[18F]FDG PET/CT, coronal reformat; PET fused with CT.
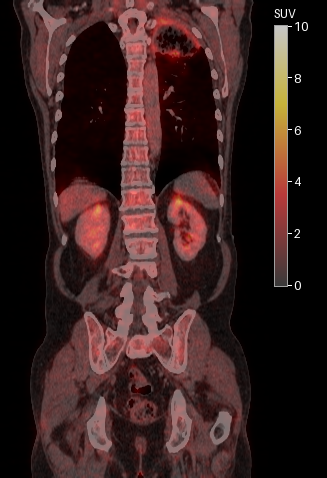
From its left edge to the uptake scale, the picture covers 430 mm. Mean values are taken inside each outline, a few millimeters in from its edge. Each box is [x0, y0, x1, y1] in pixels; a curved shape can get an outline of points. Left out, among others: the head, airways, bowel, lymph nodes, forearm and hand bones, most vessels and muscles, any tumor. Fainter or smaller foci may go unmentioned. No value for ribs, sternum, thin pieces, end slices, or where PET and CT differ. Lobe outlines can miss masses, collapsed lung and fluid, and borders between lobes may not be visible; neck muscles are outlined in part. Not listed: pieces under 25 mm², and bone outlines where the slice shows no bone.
The plane lies in the back part of the trunk.
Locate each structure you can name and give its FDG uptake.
| Structure | Location | Uptake |
|---|---|---|
| left kidney | [167, 199, 206, 260] | SUVmean 2.7, above the liver |
| right kidney | [75, 204, 109, 256] | SUVmean 3.0, above the liver |
| liver | [59, 184, 105, 220] | SUVmean 2.0 |
| left lower lobe | [155, 66, 218, 192] | SUVmean 0.5, well below the liver |
| right lower lobe | [56, 64, 125, 198] | SUVmean 0.5, well below the liver |
| left upper lobe | [155, 49, 210, 85] and [183, 47, 186, 51] | SUVmean 0.6, well below the liver |
| right upper lobe | [65, 24, 122, 81] | SUVmean 0.5, well below the liver |
| spleen | [173, 171, 217, 209] | SUVmean 1.0, below the liver |
| aorta | [143, 64, 161, 155] | SUVmean 1.8, similar to the liver |
| left deep back muscles | [134, 0, 149, 10] | - |
| right deep back muscles | [106, 0, 124, 16] and [104, 304, 108, 308] | SUVmean 1.8 |
| left gluteus maximus | [210, 349, 239, 410] and [211, 454, 227, 477] | SUVmean 1.0 |
| right gluteus maximus | [42, 345, 75, 477] | SUVmean 1.0 |
| left gluteus medius | [188, 317, 209, 380] | SUVmean 1.1 |
| right gluteus medius | [73, 319, 88, 376] | SUVmean 1.2 |
| left psoas | [157, 221, 175, 291] | SUVmean 1.2 |
| right psoas | [108, 219, 121, 265] | SUVmean 1.1 |
| left hip bone | [166, 390, 190, 451] | SUVmean 1.0 |
| left ilium | [168, 309, 194, 372] | SUVmean 1.9 |
| right ilium | [84, 311, 107, 374] | SUVmean 1.8 |
| right hip bone | [87, 397, 110, 451] | SUVmean 1.0 |
| sacrum | [126, 324, 172, 366] and [103, 328, 127, 368] | SUVmean 1.7 |
| left femur | [210, 412, 229, 443] | SUVmean 0.4 |
| left scapula | outline 208,4 215,4 215,6 217,9 217,29 218,30 218,35 220,37 220,44 221,45 221,50 222,51 222,55 223,56 223,61 226,66 226,72 225,73 225,76 226,77 226,95 225,96 223,96 221,93 221,90 224,85 224,79 225,78 225,75 223,72 223,66 222,65 223,63 223,60 221,57 221,49 220,48 220,43 219,42 219,37 218,36 218,32 215,27 215,24 213,23 213,22 211,20 210,20 208,16 205,16 204,13 202,12 201,10 201,6 207,6 | SUVmean 1.5 |
| right scapula | outline 29,0 42,0 42,8 50,17 54,19 63,17 64,19 64,23 61,23 53,30 48,45 47,83 50,88 49,95 45,78 48,30 39,11 29,8 | SUVmean 1.0 |
| vertebrae (parts of 17 levels) | [126, 0, 133, 6] and [147, 4, 152, 8] and [119, 9, 145, 21] and [120, 19, 146, 42] and [125, 41, 145, 57] and [126, 60, 144, 74] and [127, 75, 142, 91] and [125, 92, 142, 106] and [124, 109, 144, 125] and [123, 127, 146, 143] and [120, 146, 148, 164] and [120, 167, 151, 185] and [119, 187, 154, 209] and [122, 214, 156, 233] and [125, 238, 156, 258] and [112, 262, 132, 276] and [139, 262, 156, 276] and [120, 283, 132, 314] and [143, 287, 168, 306] and [115, 306, 132, 327] and [142, 306, 160, 325] | SUVmean 2.2 |
| right ribs | [109, 24, 115, 31] and [66, 36, 74, 46] and [120, 39, 123, 48] and [59, 54, 65, 65] and [57, 73, 63, 81] and [56, 92, 62, 100] and [56, 111, 60, 121] and [52, 131, 56, 141] and [51, 157, 55, 170] and [54, 191, 56, 205] and [62, 234, 66, 243] | - |
| left ribs | [146, 21, 154, 27] and [192, 28, 200, 36] and [147, 37, 149, 42] and [205, 49, 211, 59] and [211, 69, 215, 78] and [214, 90, 217, 98] and [215, 111, 220, 119] and [216, 131, 221, 140] and [218, 154, 221, 168] and [219, 193, 222, 205] and [216, 236, 219, 241] | - |
Increased uptake in or close to the left kidney lies at [174, 195, 182, 209], [185, 202, 187, 207] and [187, 234, 191, 237]; brightest of these: peak SUV 5.7 in this picture. On PET there is increased uptake at [90, 229, 97, 233], [92, 204, 100, 218] and [94, 244, 97, 246], in or next to the right kidney (highest among them: peak SUV 5.6 in this picture).
Focal uptake in the chest, left of the midline, next to the left upper lobe, at [166, 51, 179, 59]: peak SUV 4.7 in this picture. There is a focus of increased uptake in the lower neck or upper chest, left of the midline (peak SUV 4.3 in this picture), at [155, 17, 173, 29]. There is a focus of increased uptake in the chest, left of the midline, next to the left upper lobe (peak SUV 3.6 in this picture), at [193, 39, 199, 48]. There is a focus of increased uptake in the lower neck or upper chest, left of the midline (peak SUV 3.4 in this picture), at [178, 24, 188, 35]. Focal uptake in the chest, left of the midline, at [150, 45, 156, 50]: peak SUV 3.4 in this picture.